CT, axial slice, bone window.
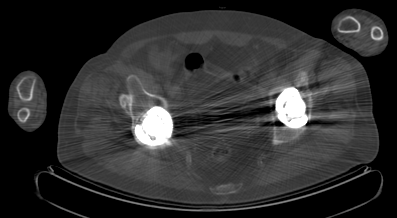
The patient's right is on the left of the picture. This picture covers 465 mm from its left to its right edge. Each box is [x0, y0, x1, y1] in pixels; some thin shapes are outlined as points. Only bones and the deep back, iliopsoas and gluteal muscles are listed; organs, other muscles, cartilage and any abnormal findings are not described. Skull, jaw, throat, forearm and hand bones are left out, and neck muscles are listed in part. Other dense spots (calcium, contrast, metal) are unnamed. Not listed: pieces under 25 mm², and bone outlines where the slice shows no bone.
The slice passes through the pelvis.
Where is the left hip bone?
At [268, 71, 314, 144].
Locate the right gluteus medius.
At [81, 85, 98, 106] and [95, 122, 106, 131].
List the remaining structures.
Left femur: [276, 94, 307, 122]
Left iliopsoas: outline 308,55 313,58 310,66 297,69 288,79 280,79 280,76 291,64
Right iliopsoas: outline 116,65 136,68 147,73 158,84 161,92 152,92 134,75 116,74 113,70
Right femur: [135, 112, 165, 148]
Right gluteus minimus: [100, 80, 116, 107]
Right hip bone: [120, 75, 174, 149]
Left gluteus maximus: [257, 132, 346, 184]
Right gluteus maximus: [103, 155, 200, 190]
Coccyx or lowest sacrum: [217, 184, 234, 194]